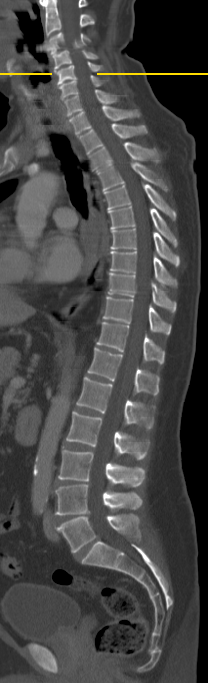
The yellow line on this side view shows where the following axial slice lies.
Level: C5.
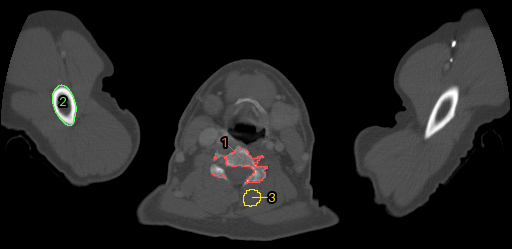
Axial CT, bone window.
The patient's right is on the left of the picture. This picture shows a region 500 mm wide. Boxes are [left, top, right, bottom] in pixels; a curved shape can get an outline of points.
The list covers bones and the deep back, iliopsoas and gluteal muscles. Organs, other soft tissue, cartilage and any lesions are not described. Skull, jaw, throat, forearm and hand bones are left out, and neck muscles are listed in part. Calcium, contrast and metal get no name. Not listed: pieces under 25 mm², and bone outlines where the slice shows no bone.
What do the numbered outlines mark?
1: C5 vertebra
2: right humerus
3: left deep back muscles (part)
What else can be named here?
Part of C6: [211, 164, 225, 175]